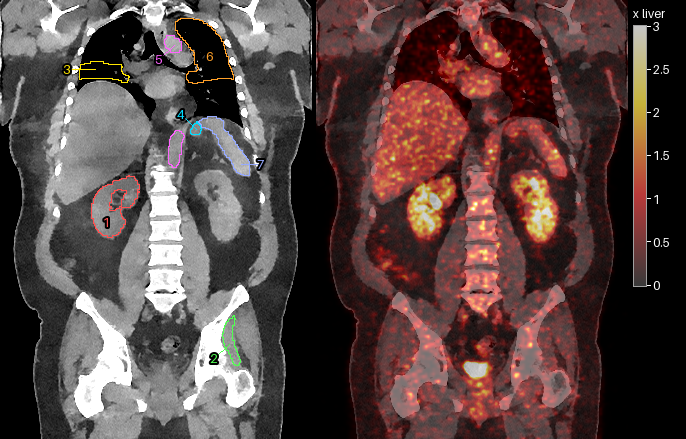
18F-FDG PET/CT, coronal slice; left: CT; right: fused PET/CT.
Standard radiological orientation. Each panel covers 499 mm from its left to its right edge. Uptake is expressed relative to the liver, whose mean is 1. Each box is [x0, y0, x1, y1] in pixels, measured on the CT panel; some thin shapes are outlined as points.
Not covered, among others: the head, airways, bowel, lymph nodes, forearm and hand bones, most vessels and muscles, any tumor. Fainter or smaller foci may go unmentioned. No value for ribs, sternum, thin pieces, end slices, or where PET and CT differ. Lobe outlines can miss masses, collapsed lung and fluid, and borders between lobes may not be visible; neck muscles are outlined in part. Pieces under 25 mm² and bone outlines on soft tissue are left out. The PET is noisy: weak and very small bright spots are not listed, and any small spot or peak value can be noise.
The plane lies in the middle of the trunk.
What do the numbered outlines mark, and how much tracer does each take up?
1: right kidney, mean uptake 2.0 times the liver's
2: left gluteus minimus, mean uptake 0.4 times the liver's
3: right middle lobe, mean uptake 0.4 times the liver's
4: stomach, mean uptake 0.9 times the liver's
5: aorta, mean uptake 1.2 times the liver's
6: left upper lobe, mean uptake 0.4 times the liver's
7: spleen, mean uptake 1.0 times the liver's
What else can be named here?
Left adrenal gland: [191, 150, 195, 158]
Right adrenal gland: [135, 150, 141, 162]
Urinary bladder: [163, 363, 165, 367]
Left kidney: [194, 169, 242, 240]; mean uptake 2.0 times the liver's
Liver: [56, 79, 150, 203]; here 1.1 times the whole liver's mean
Left lower lobe: [186, 79, 242, 124]; mean uptake 0.4 times the liver's
Right lower lobe: outline 107,79 117,80 121,83 127,83 128,81 137,83 142,92 153,99 154,105 150,117 145,112 145,105 141,100 133,97 123,85 and [77, 79, 93, 89]
Right upper lobe: [80, 13, 140, 63]; mean uptake 0.4 times the liver's
Left atrium: [145, 71, 176, 97]; mean uptake 1.1 times the liver's
Left iliac vein: [180, 310, 184, 317]
Right iliac vein: [144, 310, 146, 313]
Portal and splenic vein: [220, 158, 223, 162]
Pulmonary artery: [173, 53, 189, 64] and [129, 61, 146, 72]; mean uptake 1.2 times the liver's
Left gluteus maximus: [243, 424, 250, 438]; mean uptake 0.3 times the liver's
Left gluteus medius: [233, 303, 257, 364]; mean uptake 0.3 times the liver's
Right gluteus medius: [60, 314, 87, 380]; mean uptake 0.3 times the liver's
Right gluteus minimus: [80, 314, 101, 369]; mean uptake 0.4 times the liver's
Left iliopsoas: outline 181,203 184,204 189,213 205,254 207,266 205,300 211,299 218,291 232,291 231,299 225,307 204,325 197,324 194,311 188,304 188,291 183,285 185,264 183,263 182,250 185,239 180,229 183,218 179,208; mean uptake 0.3 times the liver's
Right iliopsoas: outline 146,203 148,206 147,222 149,225 147,278 142,290 142,304 128,332 122,334 118,332 114,325 102,317 92,299 107,299 118,306 122,305 122,299 119,294 122,258 136,220 143,205; mean uptake 0.3 times the liver's
Left ilium and acetabulum: outline 240,284 246,290 248,299 232,310 223,323 220,342 225,352 220,357 213,357 209,360 209,367 212,371 211,377 196,385 194,368 196,367 201,330 229,304 236,286; mean uptake 0.6 times the liver's
Left ischium: [183, 394, 195, 408]; mean uptake 0.7 times the liver's
Right ilium and acetabulum: outline 80,293 85,293 88,296 92,307 125,340 130,368 129,384 117,382 123,371 116,359 102,359 99,357 98,354 103,348 104,339 91,315 77,307 76,300; mean uptake 0.5 times the liver's
Right inferior pubic (ischiopubic) ramus and ischium: [136, 399, 145, 410]
Left femur: [205, 353, 254, 407]; mean uptake 0.3 times the liver's
Right femur: [74, 355, 122, 417]; mean uptake 0.3 times the liver's
Left scapula: outline 250,0 257,0 254,8 254,17 263,23 263,29 257,33 253,32 250,15 242,8 231,4 246,6 250,3; mean uptake 0.3 times the liver's
Right scapula: outline 49,0 62,9 71,8 75,5 75,7 65,10 57,16 54,25 55,32 53,33 48,29 43,29 41,25 41,19 48,18 51,14; mean uptake 0.4 times the liver's
Vertebrae (parts of 8 levels): [147, 0, 162, 4] and [143, 4, 165, 22] and [152, 173, 174, 189] and [149, 195, 178, 214] and [149, 220, 181, 239] and [149, 244, 181, 263] and [147, 269, 182, 292] and [145, 293, 181, 310]; mean uptake 1.1 times the liver's
Right ribs: outline 125,6 128,6 129,8 131,8 132,6 133,8 137,9 126,10 125,12 115,15 114,18 110,18 110,15 112,13 114,13 116,10 124,8 and [86, 28, 93, 34] and [77, 48, 82, 54] and [72, 65, 76, 73] and [68, 83, 73, 89] and [65, 98, 72, 104] and [65, 115, 69, 123] and [61, 138, 64, 148] and [55, 164, 60, 174] and [52, 205, 59, 217]
Left ribs: [174, 4, 192, 13] and [166, 10, 171, 13] and [209, 21, 217, 27] and [224, 40, 229, 45] and [230, 58, 234, 64] and [235, 76, 241, 83] and [237, 93, 243, 99] and [241, 109, 246, 117] and [244, 128, 249, 139] and [254, 156, 258, 167] and [260, 194, 263, 203]
Increased uptake in or close to the urinary bladder lies at [147, 361, 171, 378]; peak over 3 x liver, where the scale ends. Increased uptake in or close to the left kidney lies at [201, 185, 203, 187], [205, 178, 237, 237] and [225, 180, 228, 183]; highest among them: peak over 3 x liver, where the scale ends. On PET there is increased uptake at [94, 183, 125, 232], [95, 215, 100, 219] and [130, 189, 133, 194], in or next to the right kidney (brightest of these: peak over 3 x liver, where the scale ends). The bladder's area of uptake on PET is larger than its outline on the CT.